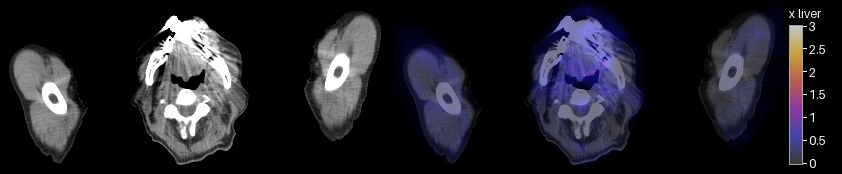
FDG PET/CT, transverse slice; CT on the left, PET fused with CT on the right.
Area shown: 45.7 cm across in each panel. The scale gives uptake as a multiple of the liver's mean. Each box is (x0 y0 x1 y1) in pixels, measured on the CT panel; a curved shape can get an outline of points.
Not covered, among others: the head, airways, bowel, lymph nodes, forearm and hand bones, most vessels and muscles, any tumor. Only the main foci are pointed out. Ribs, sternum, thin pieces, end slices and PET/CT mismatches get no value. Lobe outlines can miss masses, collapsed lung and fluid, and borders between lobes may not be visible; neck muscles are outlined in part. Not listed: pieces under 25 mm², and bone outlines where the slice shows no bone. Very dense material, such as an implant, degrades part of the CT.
Level of the upper cervical spine.
On this slice:
Left humerus: (325 54 348 90); mean uptake 0.1 times the liver's
Right humerus: (43 82 66 113); mean uptake 0.2 times the liver's
Cervical vertebrae (parts of two levels): (178 89 194 104) and (202 96 209 102) and outline 204,105 207,107 207,111 194,124 193,135 190,133 192,124 189,120 185,122 172,116 176,112 182,117 188,118 194,114 198,107 203,107 and (165 105 176 116) and (181 130 186 137)